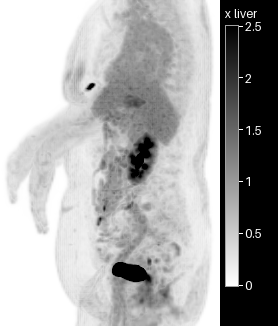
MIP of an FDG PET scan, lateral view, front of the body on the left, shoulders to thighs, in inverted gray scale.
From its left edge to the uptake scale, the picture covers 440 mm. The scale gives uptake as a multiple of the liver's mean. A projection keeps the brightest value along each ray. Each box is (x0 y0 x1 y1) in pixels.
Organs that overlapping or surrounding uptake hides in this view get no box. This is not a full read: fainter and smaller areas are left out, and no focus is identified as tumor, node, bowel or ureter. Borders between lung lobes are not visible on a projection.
Liver, (85 66 177 152), projected value about 1.2 x the liver's mean. The urinary bladder is at (111 262 152 285), peak above 2.5 times the liver's mean, the top of the scale. Kidney region (118 130 158 190): peak above 2.5 times the liver's mean, the top of the scale.
A focus of increased uptake lies in or next to an arm or hand, at (86 82 95 89); peak above 2.5 times the liver's mean, the top of the scale.